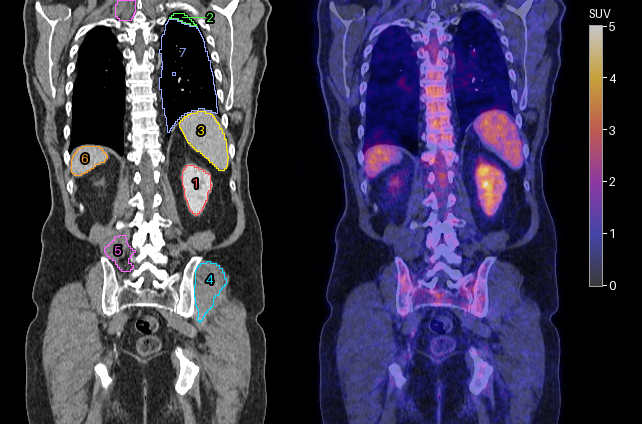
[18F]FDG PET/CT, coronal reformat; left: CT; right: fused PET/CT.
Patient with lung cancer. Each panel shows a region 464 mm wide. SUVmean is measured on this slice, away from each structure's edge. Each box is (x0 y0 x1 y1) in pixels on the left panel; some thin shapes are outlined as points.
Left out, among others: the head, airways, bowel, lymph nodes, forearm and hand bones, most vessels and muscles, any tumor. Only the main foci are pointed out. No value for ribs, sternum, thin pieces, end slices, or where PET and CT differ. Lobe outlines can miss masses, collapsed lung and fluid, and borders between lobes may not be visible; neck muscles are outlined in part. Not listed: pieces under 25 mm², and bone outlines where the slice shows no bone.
The plane lies in the back part of the trunk.
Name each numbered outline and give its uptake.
1: left kidney, SUVmean 3.1
2: left upper lobe
3: spleen, SUVmean 2.4
4: left gluteus medius, SUVmean 0.7
5: right deep back muscles, SUVmean 0.7
6: liver, SUVmean 2.4
7: left lower lobe, SUVmean 0.9
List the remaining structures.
Right lower lobe: (70 41 123 155); SUVmean 0.8
Right upper lobe: (78 26 116 61); SUVmean 1.0
Left deep back muscles: (143 0 163 18) and (166 244 181 252); SUVmean 0.6
Left gluteus maximus: (206 300 248 423); SUVmean 0.7
Right gluteus maximus: (45 281 102 423); SUVmean 0.6
Right gluteus medius: (86 263 102 297); SUVmean 0.7
Left psoas: (164 180 172 211)
Left ilium: (176 257 199 316); SUVmean 1.7
Left ischium: (175 347 198 393); SUVmean 1.2
Right ilium: (101 257 117 314); SUVmean 1.7
Right ischium: (95 364 110 385); SUVmean 1.1
Sacrum: (115 274 177 310); SUVmean 1.6
Left scapula: outline 231,0 237,0 237,1 236,2 236,5 235,6 235,8 234,10 232,11 232,14 230,17 230,23 231,24 231,27 232,28 232,52 230,56 230,67 231,68 231,72 232,73 232,102 230,105 230,108 226,108 226,101 228,97 228,92 230,91 230,84 231,83 231,71 230,70 230,53 231,52 231,30 230,29 230,24 228,22 226,17 224,16 224,15 222,14 221,12 219,12 218,10 216,10 216,9 214,8 214,6 217,6 218,8 225,8 227,4 229,4 230,3; SUVmean 0.6
Right scapula: outline 37,2 46,18 50,21 53,21 56,17 61,17 62,13 68,13 70,15 64,16 61,20 58,20 54,24 50,38 50,80 54,90 53,95 49,80 49,38 51,33 51,24 47,22 46,19 43,18 42,15 38,12 35,5
Vertebrae (parts of 16 levels): (137 0 140 8) and (157 6 161 10) and (133 11 144 22) and (117 19 155 35) and (143 32 148 42) and (129 34 134 44) and (129 51 136 67) and (142 51 150 67) and (129 68 151 82) and (129 84 153 98) and (131 99 155 113) and (132 114 157 130) and (132 131 158 147) and (133 150 140 164) and (148 150 160 166) and (133 173 139 183) and (154 173 158 183) and (128 191 142 209) and (153 193 160 205) and (140 212 141 220) and (131 212 171 245) and (117 221 121 228) and (132 233 136 247) and (157 233 163 249) and (137 244 163 262) and (164 257 166 262) and (133 263 164 279); SUVmean 2.2
Right ribs: outline 104,19 116,19 117,27 116,25 94,25 76,38 82,26 99,23 and (118 34 127 40) and (70 45 77 57) and (123 49 129 57) and (68 62 74 74) and (126 64 128 72) and (126 81 128 85) and (65 83 71 93) and (67 101 70 115) and (63 126 69 138) and (128 133 130 140) and (65 150 69 164) and (128 152 131 160) and (68 180 71 192) and (80 203 83 209)
Left ribs: (170 4 194 12) and (156 15 164 23) and (198 19 207 29) and (149 32 156 40) and (206 36 213 46) and (148 45 153 57) and (211 53 217 61) and (214 69 219 80) and (217 90 222 102) and (222 114 226 127) and (229 144 233 157) and (161 154 163 160) and (230 180 234 188)
On PET there is increased uptake at (189 182 196 187), in or next to the left kidney (peak above SUV 5, the top of the scale).